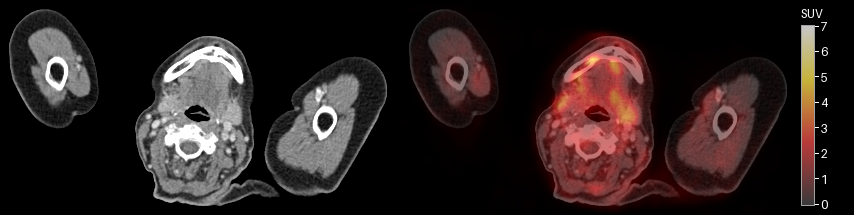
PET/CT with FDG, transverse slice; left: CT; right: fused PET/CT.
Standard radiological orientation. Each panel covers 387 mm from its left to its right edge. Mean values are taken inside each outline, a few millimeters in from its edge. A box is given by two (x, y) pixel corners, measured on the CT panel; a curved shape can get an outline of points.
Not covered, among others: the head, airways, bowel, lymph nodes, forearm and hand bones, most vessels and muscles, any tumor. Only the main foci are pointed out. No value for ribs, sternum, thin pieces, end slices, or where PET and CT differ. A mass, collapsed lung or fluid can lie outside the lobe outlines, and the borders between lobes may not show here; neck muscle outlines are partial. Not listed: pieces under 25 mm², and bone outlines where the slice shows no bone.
Level of the upper cervical spine.
[{"structure": "left humerus", "location": "(313, 104)-(336, 138)", "uptake": "SUVmean 0.6"}, {"structure": "right humerus", "location": "(46, 55)-(67, 89)", "uptake": "SUVmean 0.6"}, {"structure": "cervical vertebra", "location": "(165, 124)-(216, 160)"}]
There is a focus of increased uptake at the level of the upper neck, over 4 cm in front of the spine, near the midline (peak SUV 4.8 in this picture), at (187, 57)-(198, 64). There is a focus of increased uptake at the level of the upper neck, over 4 cm in front of the spine (peak SUV 4.3 in this picture), at (210, 61)-(217, 71). A focus of increased uptake lies at the level of the upper neck, left of the midline, in front of the spine, at (221, 108)-(231, 120); peak SUV 4.0 in this picture. There is a focus of increased uptake at the level of the upper neck, left of the midline, in front of the spine (peak SUV 3.8 in this picture), at (212, 92)-(218, 101).